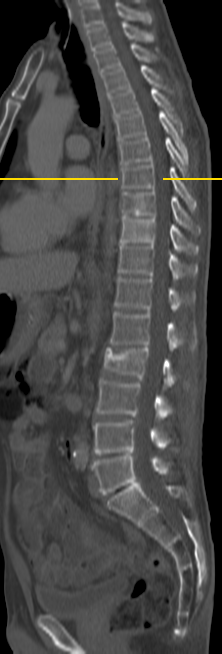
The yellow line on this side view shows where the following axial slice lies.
The line crosses the T8 vertebral body.
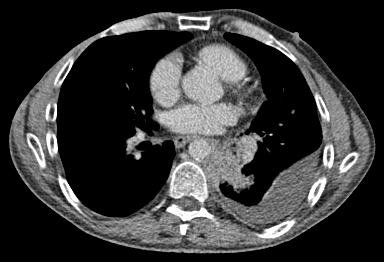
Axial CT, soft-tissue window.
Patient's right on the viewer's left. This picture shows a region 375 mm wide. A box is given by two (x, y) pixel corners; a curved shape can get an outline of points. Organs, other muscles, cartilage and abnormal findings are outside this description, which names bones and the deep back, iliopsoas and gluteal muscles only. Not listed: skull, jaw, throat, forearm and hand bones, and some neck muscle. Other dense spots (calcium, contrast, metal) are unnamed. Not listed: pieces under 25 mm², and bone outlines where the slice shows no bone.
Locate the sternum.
At (178, 16)-(210, 29).
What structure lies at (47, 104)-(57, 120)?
Right 6th rib.
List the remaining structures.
Right 7th rib: (47, 134)-(57, 156)
Left 7th rib: (308, 180)-(324, 205)
Left scapula: (340, 153)-(357, 171)
T8 vertebra: (170, 161)-(206, 202) and outline (168, 208) (177, 208) (185, 212) (200, 211) (201, 208) (206, 209) (207, 212) (217, 218) (218, 225) (206, 216) (182, 219) (177, 214) (167, 211)
Right deep back muscles: (138, 215)-(178, 236)
Left deep back muscles: (190, 220)-(238, 242)
Left 8th rib: (256, 221)-(294, 237)
Right 5th rib: (54, 61)-(72, 85)
Right 8th rib: (59, 177)-(81, 213)
Left 6th rib: (324, 146)-(332, 167)
Left 4th rib: (271, 40)-(295, 60)
Left 5th rib: (316, 95)-(329, 120)
Right scapula: (28, 134)-(44, 165)
Part of T7: (181, 224)-(187, 233)